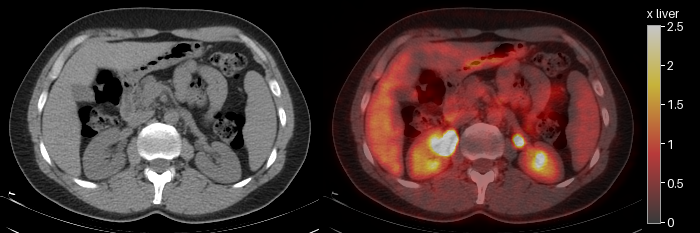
FDG PET/CT, transverse slice; left: CT; right: fused PET/CT.
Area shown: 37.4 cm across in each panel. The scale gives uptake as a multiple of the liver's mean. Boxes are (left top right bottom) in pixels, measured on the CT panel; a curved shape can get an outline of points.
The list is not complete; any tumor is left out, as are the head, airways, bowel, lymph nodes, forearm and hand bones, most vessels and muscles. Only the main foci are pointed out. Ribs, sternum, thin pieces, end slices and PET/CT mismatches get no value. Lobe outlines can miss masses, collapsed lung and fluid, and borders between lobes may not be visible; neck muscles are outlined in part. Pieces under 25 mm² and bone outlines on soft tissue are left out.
The slice passes through the abdomen.
Gallbladder, (72 85 92 101), mean uptake 0.4 times the liver's. Left kidney (195 141 240 181): mean uptake 1.1 times the liver's. The right kidney is at (83 129 124 179), mean uptake 1.4 times the liver's. Liver, outline 93,40 104,43 173,44 158,55 119,73 110,67 97,67 89,85 71,86 80,120 80,174 74,176 61,169 47,151 42,133 43,108 65,63 79,48, here 0.8 times the whole liver's mean. Pancreas, (133 75 160 106), mean uptake 0.6 times the liver's. Spleen (243 71 276 170): mean uptake 0.6 times the liver's. The stomach is at outline 179,42 200,42 204,52 176,64 151,70 131,82 120,75 120,72 158,56, mean uptake 0.7 times the liver's. The aorta is at (164 109 178 124). The inferior vena cava is at (128 108 153 125). Left deep back muscles, (164 176 228 212), mean uptake 0.3 times the liver's. Right deep back muscles, (85 178 152 210), mean uptake 0.3 times the liver's. The left psoas is at (183 143 191 159). Right psoas at (128 144 137 165). Vertebrae (parts of two levels) at (140 123 176 135) and (146 155 171 158) and (148 171 169 203). Right ribs at (38 93 45 110) and (40 143 49 162) and (74 179 95 187). Left ribs: (270 81 280 95) and (279 108 285 125) and (267 149 275 166) and (234 178 250 187).
Increased uptake in or close to the left kidney lies at (212 153 221 168); peak above 2.5 times the liver's mean, the top of the scale. On PET there is increased uptake at (107 130 134 155) and (108 163 112 167), in or next to the right kidney (highest among them: peak above 2.5 times the liver's mean, the top of the scale).
There is also increased uptake at (190 135 200 145) (peak above 2.5 times the liver's mean, the top of the scale).